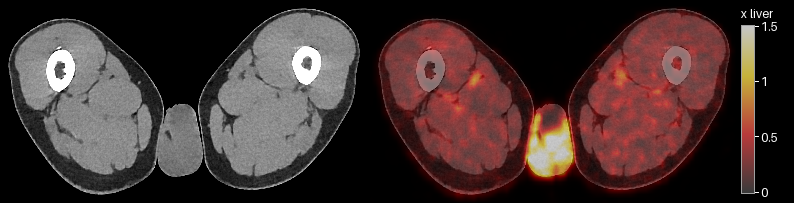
PET/CT with FDG, axial view; CT on the left, PET fused with CT on the right.
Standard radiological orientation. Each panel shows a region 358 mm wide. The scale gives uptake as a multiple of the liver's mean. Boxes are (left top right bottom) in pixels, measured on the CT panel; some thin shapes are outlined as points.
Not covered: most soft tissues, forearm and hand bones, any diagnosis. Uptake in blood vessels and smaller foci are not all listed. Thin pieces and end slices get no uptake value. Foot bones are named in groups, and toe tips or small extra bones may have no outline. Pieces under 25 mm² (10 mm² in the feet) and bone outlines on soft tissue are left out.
Thighs.
| Structure | Location | Uptake |
|---|---|---|
| left femur | (293 45 321 84) | mean uptake 0.2 times the liver's |
| right femur | (45 46 75 90) | mean uptake 0.2 times the liver's |
Increased uptake between the thighs covers (155 115 203 177) (peak over 1.5 x liver, where the scale ends).